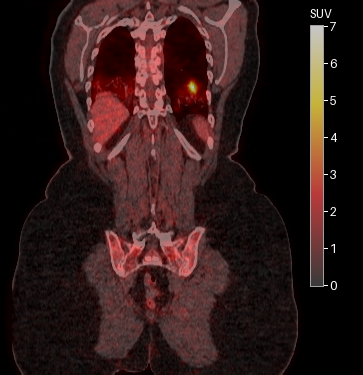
18F-FDG PET/CT, coronal view; fused image.
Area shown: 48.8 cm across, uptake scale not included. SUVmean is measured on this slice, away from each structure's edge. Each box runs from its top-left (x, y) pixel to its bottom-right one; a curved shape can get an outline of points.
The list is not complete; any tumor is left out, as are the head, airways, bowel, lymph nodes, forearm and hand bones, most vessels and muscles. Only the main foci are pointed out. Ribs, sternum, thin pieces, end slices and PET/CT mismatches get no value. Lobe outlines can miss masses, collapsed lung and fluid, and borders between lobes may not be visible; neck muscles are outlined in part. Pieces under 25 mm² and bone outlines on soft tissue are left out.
The plane lies in the back part of the trunk.
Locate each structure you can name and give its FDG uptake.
Outlined structures:
- Liver: (91, 94) to (127, 141); SUVmean 2.1
- Left lower lobe: (164, 43) to (206, 119) and (178, 105) to (199, 115); SUVmean 0.7
- Right lower lobe: (95, 49) to (134, 83); SUVmean 0.7
- Left upper lobe: (165, 19) to (205, 68); SUVmean 0.6
- Right upper lobe: (97, 28) to (133, 61); SUVmean 0.7
- Spleen: (193, 118) to (206, 138)
- Left deep back muscles: (156, 118) to (195, 231) and (152, 0) to (167, 20); SUVmean 0.8
- Right deep back muscles: (109, 118) to (149, 237) and (128, 4) to (145, 20); SUVmean 0.8
- Left gluteus maximus: (161, 249) to (225, 361); SUVmean 0.7
- Right gluteus maximus: (87, 242) to (139, 355); SUVmean 0.6
- Left gluteus medius: (199, 238) to (209, 254)
- Left ilium: (181, 227) to (203, 275); SUVmean 1.9
- Right ilium: (106, 231) to (122, 275); SUVmean 1.9
- Sacrum: (121, 232) to (183, 276); SUVmean 1.8
- Left scapula: outline (229, 0) (238, 0) (239, 5) (223, 24) (226, 39) (226, 61) (222, 76) (217, 83) (215, 81) (220, 78) (224, 65) (224, 36) (219, 27) (206, 21) (206, 17) (211, 21) (219, 21) (228, 8); SUVmean 0.8
- Right scapula: outline (77, 17) (80, 17) (82, 23) (86, 26) (100, 24) (104, 17) (106, 17) (104, 23) (99, 25) (97, 29) (90, 31) (87, 36) (87, 44) (81, 58) (82, 78) (80, 78) (80, 62) (87, 34) (84, 28) (76, 23)
- Vertebrae (parts of 13 levels): (146, 2) to (149, 8) and (145, 11) to (153, 20) and (138, 17) to (166, 31) and (131, 19) to (137, 25) and (138, 32) to (144, 38) and (154, 32) to (159, 40) and (138, 47) to (144, 59) and (151, 47) to (155, 59) and (138, 62) to (145, 76) and (149, 62) to (157, 72) and (140, 75) to (145, 85) and (152, 75) to (157, 83) and (156, 88) to (162, 104) and (138, 90) to (145, 106) and (138, 101) to (166, 128) and (151, 135) to (153, 143) and (152, 150) to (155, 155) and (151, 206) to (154, 213) and (148, 223) to (158, 233) and (160, 234) to (167, 237); SUVmean 1.5
- Right ribs: outline (122, 19) (131, 19) (131, 27) (128, 23) (125, 25) (116, 25) (97, 42) (99, 34) (105, 28) (108, 28) (113, 24) (117, 24) and (131, 32) to (136, 36) and (135, 43) to (137, 50) and (91, 49) to (97, 59) and (135, 56) to (137, 65) and (88, 66) to (92, 76) and (136, 73) to (138, 81) and (86, 82) to (90, 91) and (135, 86) to (138, 95) and (87, 97) to (90, 110) and (133, 105) to (138, 113) and (88, 120) to (92, 130) and outline (126, 135) (125, 141) (120, 146) (120, 149) (113, 155) (109, 156) (114, 146) (116, 146) (118, 142) and (95, 142) to (100, 151)
- Left ribs: (180, 7) to (198, 21) and (167, 17) to (176, 23) and (196, 26) to (207, 38) and (160, 30) to (165, 36) and (204, 41) to (210, 50) and (158, 45) to (160, 50) and (206, 54) to (211, 65) and (158, 58) to (159, 63) and (207, 71) to (211, 81) and (159, 71) to (161, 78) and (160, 86) to (164, 95) and (206, 90) to (209, 104) and (165, 105) to (171, 111) and (208, 114) to (212, 126) and outline (174, 129) (179, 131) (181, 136) (194, 148) (198, 154) (198, 158) (187, 153) (187, 150) (182, 145) (182, 142) and (207, 137) to (212, 147)
A focus of increased uptake lies in the chest, left of the midline, next to the left lower lobe, at (187, 81) to (197, 95); peak SUV 6.7 in this picture.